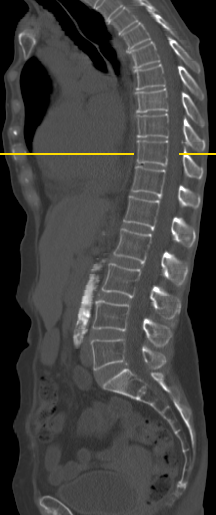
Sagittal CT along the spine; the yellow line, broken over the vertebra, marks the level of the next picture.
The line runs through the body of T11.
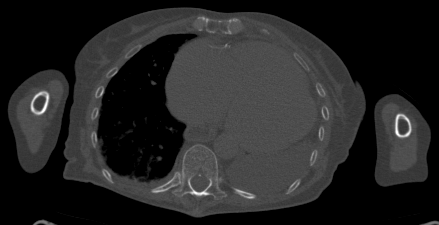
CT, axial slice, bone window.
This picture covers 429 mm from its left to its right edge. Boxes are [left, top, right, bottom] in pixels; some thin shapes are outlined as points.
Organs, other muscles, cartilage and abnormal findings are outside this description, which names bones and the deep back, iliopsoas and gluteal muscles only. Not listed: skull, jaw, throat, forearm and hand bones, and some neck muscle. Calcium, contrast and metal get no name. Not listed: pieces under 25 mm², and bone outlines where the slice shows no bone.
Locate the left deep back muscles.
At [202, 197, 240, 210].
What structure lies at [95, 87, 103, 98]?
Right 7th rib.
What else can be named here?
Right 5th rib: [125, 45, 140, 58]
Left 6th rib: [316, 84, 324, 96]
Sternum: [203, 17, 237, 33]
Right 9th rib: [91, 131, 97, 147]
Right 10th rib: [102, 170, 114, 183]
Left 10th rib: [285, 181, 298, 193]
Left 9th rib: [310, 150, 317, 166]
Right humerus: [30, 90, 49, 115]
Right deep back muscles: [159, 194, 192, 209]
Left 5th rib: [295, 54, 309, 70]
Left humerus: [394, 113, 411, 138]
Right 6th rib: [107, 68, 117, 76]
Left 8th rib: [319, 127, 323, 139]
T11 vertebra: [172, 145, 226, 200]
Right 8th rib: [91, 108, 98, 119]
Right 11th rib: [153, 173, 180, 192]
Left 7th rib: [321, 107, 328, 119]
Left 11th rib: [232, 187, 254, 198]